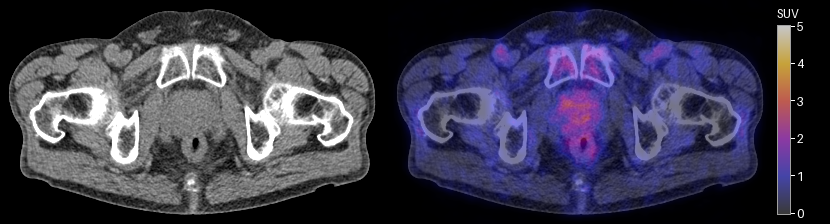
[18F]FDG PET/CT, axial slice; left: CT; right: fused PET/CT.
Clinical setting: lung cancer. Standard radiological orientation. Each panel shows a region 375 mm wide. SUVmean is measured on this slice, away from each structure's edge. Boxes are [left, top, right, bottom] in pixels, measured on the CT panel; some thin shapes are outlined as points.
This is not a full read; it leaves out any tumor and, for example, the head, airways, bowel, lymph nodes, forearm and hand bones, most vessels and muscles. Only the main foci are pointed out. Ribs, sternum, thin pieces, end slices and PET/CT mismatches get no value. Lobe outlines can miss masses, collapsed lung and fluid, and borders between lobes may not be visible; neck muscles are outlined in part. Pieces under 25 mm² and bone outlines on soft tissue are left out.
The slice passes through the pelvis.
On this slice:
- Left femoral artery: [271, 48, 276, 55]
- Right femoral artery: [105, 45, 118, 60]
- Left femoral vein: [251, 50, 267, 63]
- Right femoral vein: [117, 52, 129, 61]
- Left gluteus maximus: [210, 147, 358, 201]; mean SUV 0.4
- Right gluteus maximus: [30, 145, 175, 201]; mean SUV 0.4
- Left iliopsoas muscle: [277, 58, 309, 83]; mean SUV 0.8
- Right iliopsoas muscle: [77, 58, 107, 80]; mean SUV 0.7
- Left acetabulum and ischium: [245, 105, 280, 160]; mean SUV 0.4
- Left pubis: [193, 45, 226, 86]; mean SUV 1.5
- Right ischium: [107, 110, 138, 163]; mean SUV 0.6
- Right pubis: [156, 47, 189, 87]; mean SUV 1.5
- Coccyx or lowest sacrum: [187, 178, 195, 191]
- Left femur: [263, 82, 352, 145]; mean SUV 0.3
- Right femur: [30, 86, 119, 141]; mean SUV 0.4